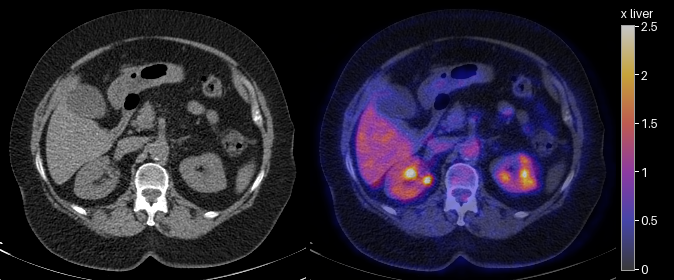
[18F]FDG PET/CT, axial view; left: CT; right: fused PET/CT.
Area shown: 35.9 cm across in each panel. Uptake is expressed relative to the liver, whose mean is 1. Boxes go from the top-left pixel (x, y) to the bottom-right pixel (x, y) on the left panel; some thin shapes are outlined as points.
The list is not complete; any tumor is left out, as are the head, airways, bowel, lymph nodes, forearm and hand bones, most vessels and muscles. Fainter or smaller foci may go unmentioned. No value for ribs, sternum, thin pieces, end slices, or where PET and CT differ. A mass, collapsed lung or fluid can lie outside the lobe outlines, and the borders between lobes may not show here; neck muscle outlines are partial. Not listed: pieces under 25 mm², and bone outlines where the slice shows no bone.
Abdominal level.
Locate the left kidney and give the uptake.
At (179, 153) to (226, 192); about 1.4 x liver.
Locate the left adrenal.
At (178, 137) to (187, 143).
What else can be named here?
Right kidney: (74, 156) to (118, 198); about 1.3 x liver
Right ribs: (36, 155) to (44, 178) and (72, 205) to (85, 213)
Left paraspinal muscles: (157, 206) to (204, 236); about 0.2 x liver
Aorta: (147, 141) to (168, 160); about 0.9 x liver
Left ribs: (254, 116) to (260, 122) and (252, 171) to (263, 189) and (205, 212) to (218, 217)
Spleen: (236, 158) to (255, 192)
Stomach with its contents: (108, 61) to (183, 101); about 0.4 x liver
Gallbladder: (67, 84) to (105, 118); about 0.4 x liver
Pancreas: (132, 101) to (154, 128); about 0.5 x liver
Vertebrae (parts of two levels): (134, 163) to (167, 211) and (140, 202) to (161, 225); about 0.7 x liver
IVC: (118, 137) to (142, 152); about 0.7 x liver
Liver: (46, 76) to (113, 184) and (122, 66) to (136, 73); here 1.1 times the whole liver's mean
Right paraspinal muscles: (93, 207) to (143, 234); about 0.3 x liver
On PET there is increased uptake at (211, 170) to (216, 180), in or next to the left kidney (peak above the display maximum of 2.5 x liver). Increased uptake in or close to the right kidney lies at (94, 168) to (105, 177) and (114, 177) to (120, 183); brightest of these: peak above the display maximum of 2.5 x liver.